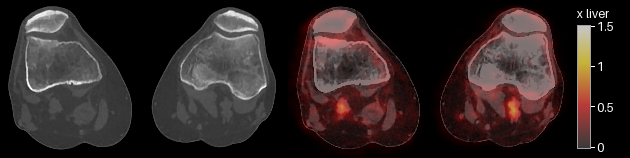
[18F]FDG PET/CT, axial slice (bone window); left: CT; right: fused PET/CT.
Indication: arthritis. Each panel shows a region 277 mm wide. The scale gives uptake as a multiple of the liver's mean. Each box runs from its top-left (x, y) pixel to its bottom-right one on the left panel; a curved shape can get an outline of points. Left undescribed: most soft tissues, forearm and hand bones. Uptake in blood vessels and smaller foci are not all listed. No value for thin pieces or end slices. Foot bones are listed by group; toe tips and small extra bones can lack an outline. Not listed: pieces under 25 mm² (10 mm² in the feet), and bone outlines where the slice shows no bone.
Level of the knees.
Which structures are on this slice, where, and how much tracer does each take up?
[{"structure": "left femur", "location": "(181, 31) to (266, 99)", "uptake": "about 0.1 x liver"}, {"structure": "right femur", "location": "(26, 34) to (101, 92)", "uptake": "about 0.1 x liver"}, {"structure": "left kneecap", "location": "(216, 10) to (258, 32)", "uptake": "about 0.1 x liver"}, {"structure": "right kneecap", "location": "(26, 10) to (68, 33)", "uptake": "about 0.1 x liver"}]